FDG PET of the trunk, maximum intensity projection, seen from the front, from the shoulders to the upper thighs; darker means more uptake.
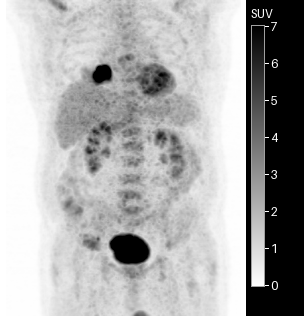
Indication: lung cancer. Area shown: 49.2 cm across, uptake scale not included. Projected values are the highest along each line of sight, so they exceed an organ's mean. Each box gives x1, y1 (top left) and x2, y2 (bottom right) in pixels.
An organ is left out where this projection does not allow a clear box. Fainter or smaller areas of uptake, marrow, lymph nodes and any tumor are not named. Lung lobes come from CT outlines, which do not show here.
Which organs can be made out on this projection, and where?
Heart, x1=99 y1=57 x2=178 y2=108, peak above SUV 7, the top of the scale. The liver is at x1=52 y1=79 x2=153 y2=151, projected value about SUV 2.7. The spleen is at x1=149 y1=89 x2=202 y2=132, projected value about SUV 2.1. Right kidney x1=78 y1=116 x2=115 y2=180: peak SUV 6.3 in this picture. Left kidney x1=148 y1=126 x2=190 y2=186: peak SUV 6.2 in this picture. The urinary bladder is at x1=108 y1=233 x2=150 y2=270, peak above SUV 7, the top of the scale.
Increased uptake in the chest, right of the midline covers x1=83 y1=63 x2=112 y2=86 (peak above SUV 7, the top of the scale). There is a focus of increased uptake over the spine (peak SUV 5.0 in this picture), at x1=124 y1=54 x2=130 y2=60. There is a focus of increased uptake over the right hip bone (peak SUV 4.8 in this picture), at x1=88 y1=240 x2=96 y2=249. Focal uptake in the right arm or shoulder, at x1=49 y1=0 x2=66 y2=10: peak SUV 4.3 in this picture. There is a focus of increased uptake in the chest, near the midline (peak SUV 4.1 in this picture), at x1=116 y1=54 x2=126 y2=65.